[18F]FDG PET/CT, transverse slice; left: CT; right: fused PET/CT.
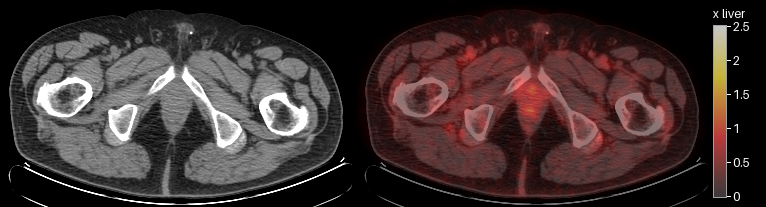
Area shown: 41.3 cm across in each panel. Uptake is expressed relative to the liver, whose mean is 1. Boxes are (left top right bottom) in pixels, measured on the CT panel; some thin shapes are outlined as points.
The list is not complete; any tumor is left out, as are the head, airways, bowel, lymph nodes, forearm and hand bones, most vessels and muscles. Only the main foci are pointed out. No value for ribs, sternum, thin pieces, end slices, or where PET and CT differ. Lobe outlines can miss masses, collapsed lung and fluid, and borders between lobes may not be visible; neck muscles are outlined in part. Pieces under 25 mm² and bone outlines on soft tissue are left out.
Pelvic level.
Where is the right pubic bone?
Outline 170,67 172,67 174,76 162,87 149,93 155,81.
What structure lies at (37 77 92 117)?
Right femur, mean uptake 0.3 times the liver's.
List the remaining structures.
Right gluteus maximus: (40 122 148 176); mean uptake 0.3 times the liver's
Right ischium: (108 104 136 141); mean uptake 0.4 times the liver's
Left gluteus maximus: (188 143 300 182); mean uptake 0.2 times the liver's
Right iliopsoas: (78 57 101 79); mean uptake 0.4 times the liver's
Left ischium and pubic bone: outline 184,68 199,84 211,106 239,124 241,131 230,144 224,147 218,145 214,120 183,80 181,74; mean uptake 0.4 times the liver's
Left iliopsoas: (257 72 279 92); mean uptake 0.3 times the liver's
Left femur: (259 93 307 135); mean uptake 0.3 times the liver's